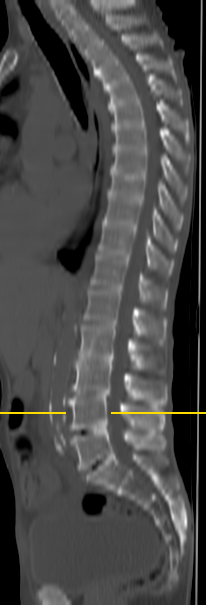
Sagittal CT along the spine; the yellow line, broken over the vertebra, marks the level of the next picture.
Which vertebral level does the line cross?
The line crosses the L4 vertebral body.
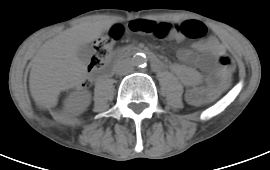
Transverse CT slice, soft-tissue window.
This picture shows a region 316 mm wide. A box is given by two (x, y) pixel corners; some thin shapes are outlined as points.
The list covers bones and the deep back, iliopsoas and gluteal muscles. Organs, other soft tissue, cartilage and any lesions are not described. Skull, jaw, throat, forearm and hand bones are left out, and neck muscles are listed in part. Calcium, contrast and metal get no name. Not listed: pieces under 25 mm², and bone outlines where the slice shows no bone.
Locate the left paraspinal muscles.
At (144, 119)-(193, 156).
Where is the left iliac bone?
Outline (239, 84) (241, 87) (238, 93) (220, 112) (207, 119) (201, 118) (203, 112) (215, 105).
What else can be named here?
L4: outline (135, 73) (150, 77) (156, 90) (156, 104) (162, 110) (154, 111) (150, 117) (141, 119) (141, 149) (138, 151) (135, 150) (136, 125) (131, 117) (96, 118) (116, 104) (122, 80)
Left psoas muscle: (159, 73)-(180, 107)
Right psoas muscle: (94, 78)-(113, 110)
Right paraspinal muscles: (81, 122)-(134, 157)